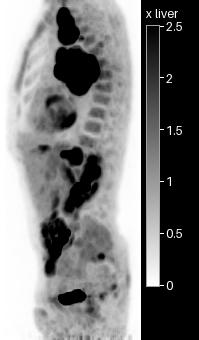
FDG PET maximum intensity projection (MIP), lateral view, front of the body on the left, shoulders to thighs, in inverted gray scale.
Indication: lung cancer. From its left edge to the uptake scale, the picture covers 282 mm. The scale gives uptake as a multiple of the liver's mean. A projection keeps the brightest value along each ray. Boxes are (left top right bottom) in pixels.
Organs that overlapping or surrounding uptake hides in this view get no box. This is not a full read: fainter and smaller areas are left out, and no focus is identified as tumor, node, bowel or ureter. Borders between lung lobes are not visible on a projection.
The heart is at (26 70 93 135), peak above the display maximum of 2.5 x liver. Bladder (50 289 87 308): peak above the display maximum of 2.5 x liver. Kidney region, (60 147 108 218), peak above the display maximum of 2.5 x liver.
An area of increased uptake lies at the level of the chest, covering (53 7 100 91); peak above the display maximum of 2.5 x liver. A focus of increased uptake lies at the level of the abdomen, at (60 147 83 165); peak above the display maximum of 2.5 x liver. A focus of increased uptake lies at the level of the lower chest or upper abdomen, at (37 144 49 153); peak above the display maximum of 2.5 x liver. Focal uptake at the level of the lower neck, at (61 0 68 6): up to 1.8 x liver.
Further increased uptake at (44 259 57 275), (52 197 59 208) and (49 212 57 221) (highest among them: peak above the display maximum of 2.5 x liver) lies outside the named organs, though on this projection it may overlap them. There is also increased uptake at (47 217 69 261) and (63 167 76 185) on this projection (highest among them: peak above the display maximum of 2.5 x liver).